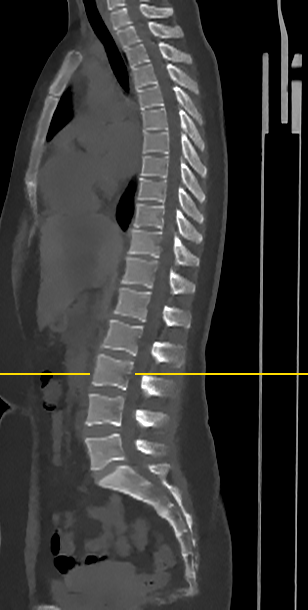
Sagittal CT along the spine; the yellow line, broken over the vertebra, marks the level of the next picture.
The line crosses the L3 vertebral body.
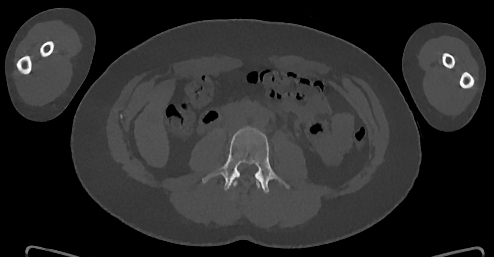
CT, axial slice, bone window.
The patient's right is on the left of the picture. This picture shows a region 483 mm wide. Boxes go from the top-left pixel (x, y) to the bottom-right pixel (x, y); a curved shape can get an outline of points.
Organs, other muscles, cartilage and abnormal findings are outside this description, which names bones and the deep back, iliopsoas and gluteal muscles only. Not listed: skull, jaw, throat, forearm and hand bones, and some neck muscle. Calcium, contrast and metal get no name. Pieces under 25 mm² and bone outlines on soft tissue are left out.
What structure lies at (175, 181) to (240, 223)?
Right deep back muscles.
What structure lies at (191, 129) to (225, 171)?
Right psoas.
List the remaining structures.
Left psoas: (272, 134) to (305, 179)
L3 vertebra: outline (245, 126) (258, 129) (266, 136) (269, 165) (291, 188) (277, 179) (270, 179) (268, 191) (265, 191) (261, 182) (253, 178) (258, 165) (244, 161) (235, 168) (241, 176) (235, 176) (226, 188) (226, 179) (220, 174) (201, 181) (204, 175) (227, 161) (230, 139)
Left deep back muscles: (251, 186) to (316, 225)